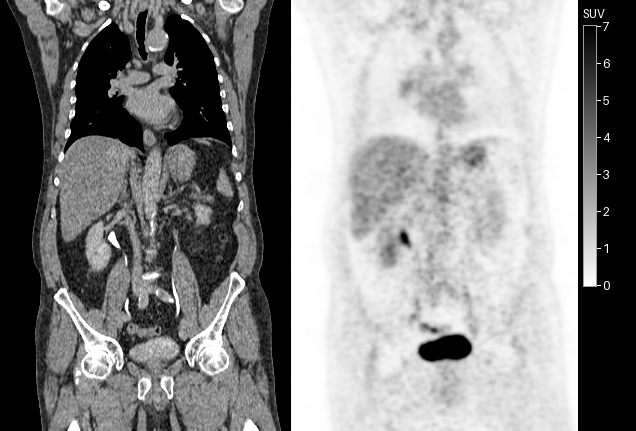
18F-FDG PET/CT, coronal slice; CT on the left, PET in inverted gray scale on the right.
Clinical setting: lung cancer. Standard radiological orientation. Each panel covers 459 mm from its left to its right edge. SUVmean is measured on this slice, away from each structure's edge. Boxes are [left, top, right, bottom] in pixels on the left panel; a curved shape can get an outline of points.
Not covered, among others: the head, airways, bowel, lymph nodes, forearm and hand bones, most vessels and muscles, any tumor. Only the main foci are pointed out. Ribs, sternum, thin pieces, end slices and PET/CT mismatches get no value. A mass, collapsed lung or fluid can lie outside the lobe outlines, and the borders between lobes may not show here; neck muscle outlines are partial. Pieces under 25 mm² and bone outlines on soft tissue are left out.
The plane lies in the middle of the trunk.
Left adrenal gland: [168, 186, 177, 198]. The right adrenal gland is at [117, 182, 128, 203]. Urinary bladder [129, 337, 178, 361]: peak above SUV 7, the top of the scale. The left kidney is at [192, 202, 212, 226]. Right kidney [85, 219, 111, 271]: SUVmean 2.9. The liver is at [60, 137, 125, 241] and [131, 152, 134, 155], SUVmean 2.7. Left lower lobe, [168, 96, 231, 147], SUVmean 0.6. The right lower lobe is at [65, 101, 142, 151], SUVmean 0.6. Right middle lobe [76, 84, 121, 110]: SUVmean 0.7. Left upper lobe [164, 15, 219, 102]: SUVmean 0.6. Right upper lobe [76, 24, 130, 93]: SUVmean 0.5. The pancreas is at [202, 195, 212, 201]. Spleen at [216, 169, 232, 196]. Stomach, [168, 144, 195, 179], SUVmean 3.0; within 1 cm of its outline or inside it: peak SUV 5.0 in this picture. The left thyroid lobe is at [149, 0, 153, 12]. The right thyroid lobe is at [130, 0, 135, 18]. Left atrium, [127, 86, 171, 123], SUVmean 2.3. The aorta is at [142, 144, 161, 220] and [146, 30, 167, 50], SUVmean 2.5. The left iliac artery is at [156, 289, 173, 303] and [180, 319, 184, 327], SUVmean 2.0. The right iliac artery is at [138, 292, 147, 308] and [122, 313, 129, 319], SUVmean 2.0. Left common iliac vein: [143, 283, 154, 293]. The left external iliac vein is at [178, 328, 186, 338]. Right common iliac vein [132, 281, 142, 297]: SUVmean 2.1. Right iliac vein at [117, 315, 123, 327]. The inferior vena cava is at outline 130,223 132,225 133,231 135,232 135,237 139,242 137,244 137,254 135,252 135,247 131,239 129,229 and [122, 146, 130, 164] and [133, 260, 139, 278]. The portal and splenic vein is at [191, 191, 196, 196]. The pulmonary artery is at [118, 71, 148, 85] and [154, 64, 170, 74], SUVmean 1.8. Left gluteus medius [237, 290, 256, 346]: SUVmean 0.9. Right gluteus medius [46, 313, 62, 359]: SUVmean 0.9. Left gluteus minimus [225, 304, 243, 353]: SUVmean 1.0. Right gluteus minimus [60, 305, 76, 357]: SUVmean 0.9. Left iliopsoas, [172, 251, 229, 334] and [225, 362, 238, 394], SUVmean 0.9. The right iliopsoas is at outline 119,259 123,260 128,270 128,280 114,331 108,336 100,333 79,314 71,298 75,296 88,309 101,309 105,303 108,277 114,264 and [80, 386, 90, 402], SUVmean 0.9. Left ilium and acetabulum outline 232,272 236,272 243,279 243,288 234,296 229,305 220,332 221,344 220,346 210,346 199,355 197,353 194,356 193,364 189,364 185,359 186,345 194,335 204,330 215,315 218,314 227,297 230,274: SUVmean 1.0. Left pubic bone [161, 377, 172, 398]: SUVmean 1.7. Right ilium and acetabulum, outline 60,287 64,287 76,312 93,330 115,339 121,349 121,357 123,358 121,368 118,370 115,362 110,361 101,353 89,353 85,349 84,339 79,333 74,320 65,307 58,303 54,297, SUVmean 0.9. Right pubic bone [138, 377, 150, 400]: SUVmean 1.7. The left clavicle is at [182, 0, 190, 3]. Right clavicle at [99, 2, 108, 10]. The left femur is at [199, 347, 228, 374] and [243, 418, 257, 430], SUVmean 0.6. Right femur, [76, 350, 111, 379] and [67, 420, 79, 430], SUVmean 0.6. Left humerus [219, 0, 242, 12]: SUVmean 0.7. Right humerus [44, 0, 62, 14]: SUVmean 1.0. Vertebra: [148, 249, 151, 252]. Right ribs: [99, 19, 109, 31] and [81, 43, 87, 50] and [74, 62, 76, 70] and [71, 81, 75, 89] and [70, 97, 75, 104] and [69, 111, 74, 119] and [65, 129, 70, 138] and [58, 152, 62, 160] and [54, 176, 57, 185] and [51, 208, 55, 218]. The left ribs are at [182, 15, 193, 21] and [202, 34, 208, 40] and [214, 58, 217, 65] and [218, 75, 221, 81] and [220, 90, 224, 96] and [222, 105, 226, 111] and [227, 122, 231, 130] and [232, 144, 235, 155] and [236, 172, 240, 179] and [238, 201, 242, 209].
On PET there is increased uptake at [96, 245, 100, 250], [99, 253, 100, 256] and [108, 230, 118, 246], in or next to the right kidney (brightest of these: peak above SUV 7, the top of the scale).
Further areas of uptake in the abdomen or pelvis: [139, 328, 146, 333] and [132, 324, 136, 327]; brightest of these: peak SUV 6.1 in this picture.